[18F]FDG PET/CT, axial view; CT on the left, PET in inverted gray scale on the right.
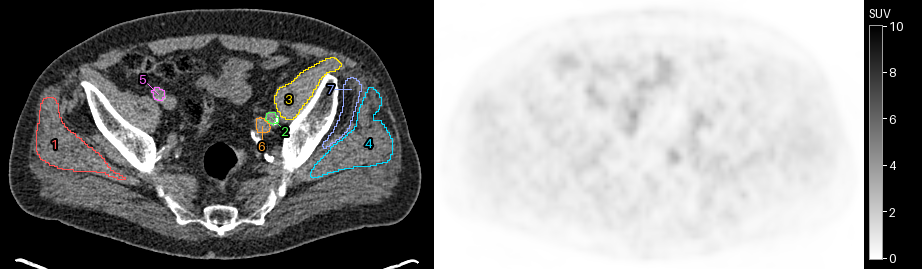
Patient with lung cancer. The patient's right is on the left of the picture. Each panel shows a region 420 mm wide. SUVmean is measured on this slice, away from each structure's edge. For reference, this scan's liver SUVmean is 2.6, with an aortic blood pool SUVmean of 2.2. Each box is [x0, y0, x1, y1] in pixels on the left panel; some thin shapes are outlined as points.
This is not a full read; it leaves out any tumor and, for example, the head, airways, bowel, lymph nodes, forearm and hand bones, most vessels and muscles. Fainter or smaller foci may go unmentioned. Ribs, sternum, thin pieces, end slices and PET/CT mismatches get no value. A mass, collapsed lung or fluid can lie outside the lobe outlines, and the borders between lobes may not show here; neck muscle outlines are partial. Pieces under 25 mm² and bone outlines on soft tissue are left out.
Pelvic level.
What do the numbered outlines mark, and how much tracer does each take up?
1: right gluteus medius, SUVmean 1.1
2: left iliac artery
3: left iliopsoas, SUVmean 0.9
4: left gluteus medius, SUVmean 1.1
5: right iliac artery
6: left iliac vein
7: left gluteus minimus, SUVmean 0.7
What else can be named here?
Right iliac vein: [162, 97, 176, 109]
Left gluteus maximus: [268, 164, 395, 229]; SUVmean 0.7
Right gluteus maximus: outline 36,161 59,172 96,178 155,201 172,214 175,229 170,234 163,234 102,209 51,199 40,188 34,171; SUVmean 0.8
Right gluteus minimus: outline 69,90 81,93 88,116 118,150 122,162 106,156 77,128 63,102; SUVmean 0.8
Right iliopsoas: outline 86,70 99,73 137,97 155,101 158,114 152,128 142,129 129,122 96,86 83,79; SUVmean 0.8
Left hip bone: [282, 73, 338, 172]; SUVmean 0.9
Left ilium: [279, 181, 285, 196]
Right ilium: outline 83,81 96,87 128,123 152,138 159,157 150,174 129,162 100,131 89,108; SUVmean 1.2
Sacrum: outline 271,192 275,195 275,203 262,217 262,223 237,223 221,236 198,220 177,222 176,214 166,200 169,197 196,218 203,216 205,207 235,207 239,219 244,220 262,208; SUVmean 0.6